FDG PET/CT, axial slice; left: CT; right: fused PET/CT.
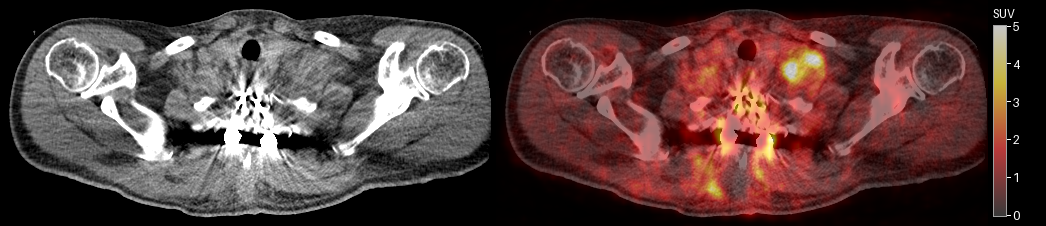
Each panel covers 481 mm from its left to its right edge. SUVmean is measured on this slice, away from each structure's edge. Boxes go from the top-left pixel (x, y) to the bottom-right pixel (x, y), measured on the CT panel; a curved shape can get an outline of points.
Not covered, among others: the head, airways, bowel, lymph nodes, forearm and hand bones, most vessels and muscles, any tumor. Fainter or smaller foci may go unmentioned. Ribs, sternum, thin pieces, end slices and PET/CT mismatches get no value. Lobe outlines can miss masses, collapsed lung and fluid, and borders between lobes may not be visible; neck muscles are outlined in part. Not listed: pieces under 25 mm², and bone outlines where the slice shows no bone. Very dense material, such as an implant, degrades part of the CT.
Level of the thoracic inlet.
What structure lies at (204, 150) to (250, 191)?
Right paraspinal muscles, mean SUV 0.9 outside the focus.
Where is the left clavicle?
At (314, 32) to (341, 46).
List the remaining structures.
Right scapula: outline (121, 51) (134, 67) (135, 80) (116, 103) (118, 114) (137, 132) (144, 130) (147, 117) (130, 101) (159, 114) (165, 127) (165, 140) (160, 150) (162, 154) (170, 155) (167, 159) (139, 156) (141, 146) (101, 109) (100, 97) (96, 94) (89, 98) (81, 96) (102, 66) (112, 67) (117, 63); mean SUV 0.8
Left lobe of the thyroid: (262, 42) to (281, 65); mean SUV 1.5
Right lobe of the thyroid: (218, 45) to (239, 65)
Left humerus: (416, 42) to (468, 93); mean SUV 0.4
Vertebrae (parts of two levels): (235, 88) to (269, 116) and (230, 107) to (272, 131)
Left ribs: (294, 98) to (314, 112) and (285, 125) to (307, 134)
Left paraspinal muscles: (257, 158) to (287, 183); mean SUV 1.6 away from the focus
Right humerus: (46, 38) to (99, 91); mean SUV 0.5
Right clavicle: (164, 37) to (194, 55)
Right ribs: (195, 98) to (212, 111) and (192, 118) to (215, 129)
Left scapula: outline (394, 42) (403, 44) (397, 54) (398, 65) (403, 69) (413, 68) (429, 97) (426, 100) (414, 97) (403, 112) (356, 145) (352, 154) (338, 154) (334, 147) (355, 138) (374, 115) (373, 101) (384, 93) (379, 81) (379, 66); mean SUV 1.1
There is a focus of increased uptake in the lower neck, left of the midline (peak above the display maximum of SUV 5), at (285, 48) to (328, 84). Focal uptake in the lower neck, left of the midline, next to the left paraspinal muscles, at (260, 132) to (280, 162): SUV up to 4.6 here. Focal uptake at the edge of the right paraspinal muscles, at (208, 162) to (225, 197): SUV up to 4.3 here. There is a focus of increased uptake in the lower neck, right of the midline, next to the right paraspinal muscles (SUV up to 3.5 here), at (219, 118) to (234, 154). Focal uptake in the left paraspinal muscles, at (258, 166) to (267, 179): SUV up to 3.4 here. A focus of increased uptake lies in the lower neck, right of the midline, next to the right paraspinal muscles, at (199, 155) to (205, 167); SUV up to 3.1 here.